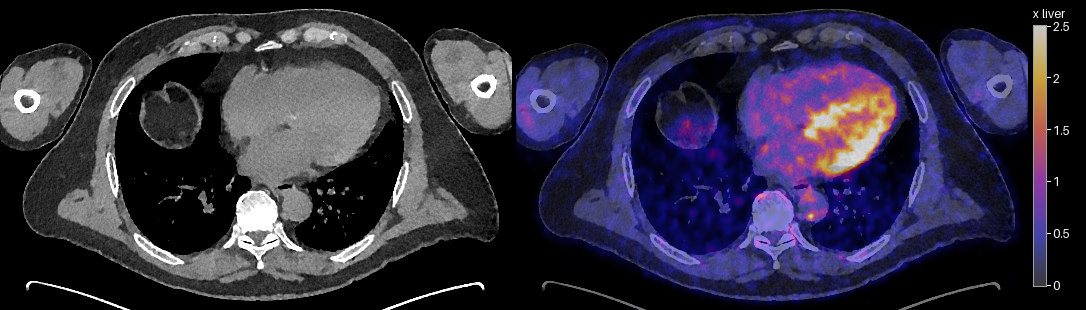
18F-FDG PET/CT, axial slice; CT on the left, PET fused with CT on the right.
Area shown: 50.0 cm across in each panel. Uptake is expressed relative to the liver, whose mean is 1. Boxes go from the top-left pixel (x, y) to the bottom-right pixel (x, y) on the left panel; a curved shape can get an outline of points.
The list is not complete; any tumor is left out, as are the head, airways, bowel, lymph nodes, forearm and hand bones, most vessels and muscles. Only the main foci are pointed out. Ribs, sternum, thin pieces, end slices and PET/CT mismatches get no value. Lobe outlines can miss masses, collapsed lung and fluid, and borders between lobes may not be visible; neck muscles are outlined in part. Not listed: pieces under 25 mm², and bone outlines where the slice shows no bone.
Chest.
Outlined structures:
- Liver: (175, 127) to (188, 146)
- Lower lobe of the left lung: (296, 170) to (393, 250); about 0.3 x liver
- Lower lobe of the right lung: (116, 138) to (249, 253); about 0.3 x liver
- Middle lobe of the right lung: outline (196, 53) (215, 53) (217, 60) (195, 83) (164, 78) (158, 86) (147, 87) (140, 93) (135, 120) (143, 134) (157, 146) (116, 157) (116, 122) (129, 93) (158, 65) and (198, 96) to (220, 140); about 0.1 x liver
- Upper lobe of the left lung: outline (391, 95) (397, 101) (403, 119) (403, 160) (397, 181) (393, 184) (380, 177) (342, 172) (339, 168) (366, 154) (385, 125) (396, 118); about 0.1 x liver
- Heart muscle: outline (355, 74) (368, 80) (379, 92) (379, 118) (367, 141) (353, 156) (340, 164) (321, 167) (312, 160) (336, 154) (368, 121) (372, 111) (371, 94) (359, 85) (345, 85) (326, 93) (313, 107) (295, 116) (288, 124) (284, 122) (284, 116) (323, 83); about 1.8 x liver
- Left atrium: (243, 131) to (311, 179); about 0.9 x liver
- Right atrium: (223, 74) to (282, 141); about 0.8 x liver
- Left ventricle: (288, 86) to (371, 159); about 1.8 x liver
- Right ventricle: (261, 60) to (354, 116); about 0.9 x liver
- Aorta: (282, 190) to (312, 221); about 0.9 x liver
- Left paraspinal muscles: (264, 249) to (319, 273); about 0.4 x liver
- Right paraspinal muscles: (197, 249) to (253, 275); about 0.4 x liver
- Left humerus: (471, 73) to (496, 97); about 0.3 x liver
- Right humerus: (14, 88) to (40, 112); about 0.3 x liver
- Sternum: (258, 41) to (279, 49)
- Vertebrae (parts of three levels): (236, 191) to (275, 232) and (262, 234) to (277, 243) and (239, 236) to (252, 243) and (238, 242) to (277, 259) and (258, 262) to (263, 269)
- Right ribs: outline (131, 77) (134, 79) (133, 87) (123, 100) (119, 110) (112, 116) (111, 108) (115, 96) (121, 86) and (106, 152) to (117, 196) and (220, 225) to (239, 250) and outline (134, 233) (182, 262) (172, 264) (151, 255) (135, 241)
- Left ribs: (392, 82) to (411, 122) and (394, 162) to (408, 205) and (275, 224) to (303, 252) and outline (372, 234) (373, 239) (351, 258) (345, 261) (335, 261) (331, 258)